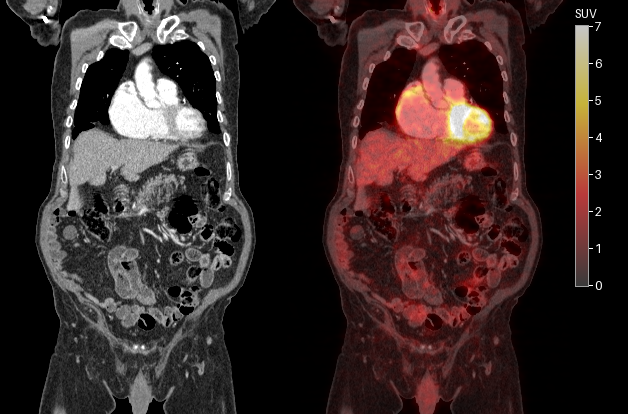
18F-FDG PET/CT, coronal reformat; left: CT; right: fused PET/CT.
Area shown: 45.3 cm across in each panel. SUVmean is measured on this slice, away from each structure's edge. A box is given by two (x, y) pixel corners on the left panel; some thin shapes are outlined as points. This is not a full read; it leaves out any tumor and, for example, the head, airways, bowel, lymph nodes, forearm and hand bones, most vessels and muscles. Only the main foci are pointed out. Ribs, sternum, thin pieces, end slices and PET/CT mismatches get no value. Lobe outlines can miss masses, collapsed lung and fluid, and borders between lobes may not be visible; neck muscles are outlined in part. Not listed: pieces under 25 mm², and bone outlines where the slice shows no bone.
The plane lies in the front part of the trunk.
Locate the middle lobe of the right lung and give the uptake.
At (74, 82)-(116, 124); mean SUV 0.6.
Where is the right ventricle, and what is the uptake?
At (142, 107)-(171, 139); mean SUV 2.7.
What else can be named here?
Gallbladder: (79, 190)-(92, 208); mean SUV 1.4
Left ventricle: (175, 109)-(200, 135); mean SUV 4.8
Portal or splenic vein: (111, 165)-(117, 170) and (142, 203)-(146, 208)
Pancreas: (128, 174)-(183, 211); mean SUV 1.1
Upper lobe of the left lung: (153, 40)-(219, 131); mean SUV 0.5
Right atrium: (110, 83)-(148, 137); mean SUV 2.5
Right ribs: (109, 35)-(115, 39) and (97, 51)-(102, 60) and (81, 63)-(86, 71) and (75, 77)-(80, 88) and (70, 100)-(76, 107) and (65, 116)-(71, 125) and (65, 136)-(68, 146) and (61, 165)-(66, 181)
Right clavicle: (119, 22)-(135, 41); mean SUV 1.0
Heart muscle: (161, 102)-(206, 140); above the display maximum of SUV 7
Right pubic bone near the pubic tubercle: (133, 344)-(135, 347)
Stomach with its contents: (177, 147)-(198, 170); mean SUV 2.2
Left lobe of the thyroid: (142, 16)-(152, 26)
Upper lobe of the right lung: (81, 48)-(127, 86); mean SUV 0.5
Lower lobe of the right lung: (72, 122)-(94, 137)
Liver: (67, 129)-(177, 209); mean SUV 2.3
Aorta: (134, 59)-(158, 106); mean SUV 2.0
Right ventricular outflow tract where it becomes the main pulmonary artery: (156, 77)-(177, 105); mean SUV 2.3
Left ribs: (177, 29)-(187, 38) and (197, 42)-(204, 48) and (210, 55)-(215, 63) and (214, 71)-(219, 79) and (216, 91)-(220, 103) and (217, 110)-(221, 120) and (224, 132)-(228, 144) and (226, 162)-(230, 178) and (224, 188)-(230, 195)
Left clavicle: (157, 15)-(178, 41); mean SUV 0.8